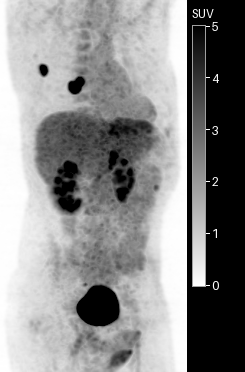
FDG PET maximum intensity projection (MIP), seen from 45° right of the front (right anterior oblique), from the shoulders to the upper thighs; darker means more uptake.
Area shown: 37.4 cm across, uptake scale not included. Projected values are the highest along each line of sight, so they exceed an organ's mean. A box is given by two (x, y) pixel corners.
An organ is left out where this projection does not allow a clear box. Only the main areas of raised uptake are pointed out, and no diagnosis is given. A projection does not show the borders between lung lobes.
Organs that stand out:
- Heart: (88, 73)-(158, 126); peak SUV 3.0 in this picture
- Liver: (33, 111)-(162, 194); projected value about SUV 3.3
- Left kidney: (102, 143)-(141, 206); peak above SUV 5, the top of the scale
- Right kidney: (45, 157)-(86, 216); peak above SUV 5, the top of the scale
- Urinary bladder: (74, 284)-(121, 327); peak above SUV 5, the top of the scale
A focus of increased uptake lies in the right lung field, in or next to the right middle lobe, at (68, 76)-(85, 94); peak above SUV 5, the top of the scale. There is a focus of increased uptake in the right lung field, in or next to the right upper lobe (peak above SUV 5, the top of the scale), at (38, 64)-(47, 76).